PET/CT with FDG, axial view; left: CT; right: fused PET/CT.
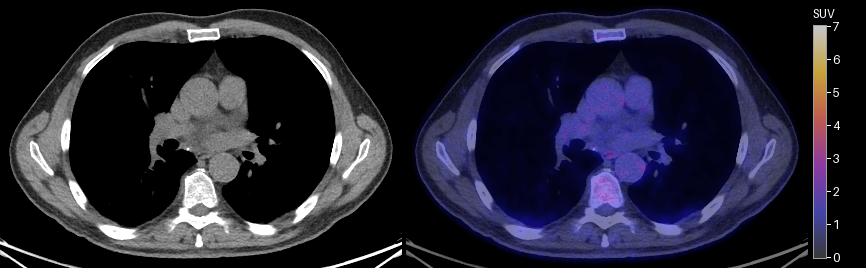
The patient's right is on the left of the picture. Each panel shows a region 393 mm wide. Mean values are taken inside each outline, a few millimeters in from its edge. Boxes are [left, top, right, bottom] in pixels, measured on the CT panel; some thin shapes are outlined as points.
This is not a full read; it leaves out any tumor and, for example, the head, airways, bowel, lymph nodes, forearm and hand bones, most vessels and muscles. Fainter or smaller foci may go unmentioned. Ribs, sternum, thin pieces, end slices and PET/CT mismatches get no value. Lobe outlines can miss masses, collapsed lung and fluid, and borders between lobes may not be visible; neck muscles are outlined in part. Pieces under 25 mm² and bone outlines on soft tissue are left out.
The slice passes through the chest.
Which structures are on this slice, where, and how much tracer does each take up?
Structures:
Left lower lobe: [223, 162, 309, 222]; SUVmean about 0.6
Right lower lobe: [77, 143, 195, 226]; SUVmean about 0.5
Left upper lobe: [216, 36, 333, 193]; SUVmean about 0.3
Right upper lobe: [69, 42, 213, 178]; SUVmean about 0.3
Left atrium: [210, 135, 218, 141]
Aorta: [180, 79, 216, 115] and [209, 153, 239, 182]; SUVmean about 1.5
Pulmonary artery: [218, 76, 245, 109] and [154, 125, 191, 142] and [257, 156, 264, 163]; SUVmean about 1.5
Left deep back muscles: [203, 226, 242, 245]; SUVmean about 0.8
Right deep back muscles: [155, 225, 193, 245]; SUVmean about 0.9
Left scapula: [344, 139, 369, 176]
Right scapula: [30, 142, 52, 174]
Sternum: [187, 28, 219, 41]
Vertebrae (parts of two levels): [184, 172, 216, 207] and [166, 210, 230, 231] and [196, 235, 201, 246]; SUVmean about 1.9
Right ribs: [83, 48, 111, 76] and [62, 122, 69, 150] and [70, 183, 85, 208] and [101, 226, 136, 238]
Left ribs: [307, 53, 331, 85] and [330, 136, 340, 165] and [293, 197, 316, 222] and [247, 222, 272, 233]